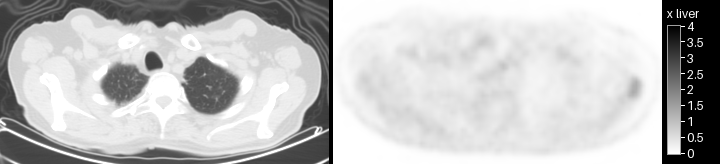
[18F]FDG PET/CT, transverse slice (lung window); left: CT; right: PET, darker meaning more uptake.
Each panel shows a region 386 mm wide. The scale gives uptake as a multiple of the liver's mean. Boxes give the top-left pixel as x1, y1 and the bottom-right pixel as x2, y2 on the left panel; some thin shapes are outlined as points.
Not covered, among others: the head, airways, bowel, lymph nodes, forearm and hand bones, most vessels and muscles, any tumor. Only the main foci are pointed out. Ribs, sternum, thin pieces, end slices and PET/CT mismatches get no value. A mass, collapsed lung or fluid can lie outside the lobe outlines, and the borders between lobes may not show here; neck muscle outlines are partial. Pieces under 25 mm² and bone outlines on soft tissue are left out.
Thoracic level.
Outlined structures:
- Left upper lobe: x1=181 y1=57 x2=239 y2=115; mean uptake 0.2 times the liver's
- Right upper lobe: x1=100 y1=62 x2=148 y2=106; mean uptake 0.4 times the liver's
- Left deep back muscles: x1=167 y1=115 x2=193 y2=135; mean uptake 0.5 times the liver's
- Right deep back muscles: x1=130 y1=113 x2=157 y2=133; mean uptake 0.5 times the liver's
- Left clavicle: x1=183 y1=35 x2=201 y2=50
- Right clavicle: x1=118 y1=35 x2=138 y2=48
- Left scapula: outline 282,82 288,87 277,96 268,119 268,127 272,133 270,136 258,135 259,122 255,119 233,124 257,113 267,101 271,87; mean uptake 0.3 times the liver's
- Right scapula: outline 44,72 55,75 66,99 86,114 65,110 62,113 63,129 52,127 54,113 51,92 39,78; mean uptake 0.5 times the liver's
- Vertebrae (parts of two levels): x1=148 y1=72 x2=178 y2=92 and outline 174,90 177,101 187,112 171,115 162,130 159,117 154,112 142,112 135,116 132,114 135,108 146,103 154,93
- Right ribs: x1=94 y1=66 x2=106 y2=80 and outline 146,89 149,91 147,98 137,104 131,111 118,116 112,115 115,111 134,103 142,97 and x1=92 y1=94 x2=106 y2=104
- Left ribs: x1=206 y1=53 x2=225 y2=66 and x1=241 y1=78 x2=251 y2=93 and x1=179 y1=89 x2=184 y2=99 and x1=222 y1=104 x2=241 y2=118